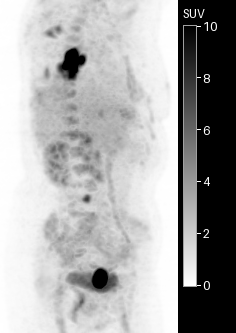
FDG PET of the trunk, maximum intensity projection, right anterior oblique view, rotated 60°, shoulders to thighs, in inverted gray scale.
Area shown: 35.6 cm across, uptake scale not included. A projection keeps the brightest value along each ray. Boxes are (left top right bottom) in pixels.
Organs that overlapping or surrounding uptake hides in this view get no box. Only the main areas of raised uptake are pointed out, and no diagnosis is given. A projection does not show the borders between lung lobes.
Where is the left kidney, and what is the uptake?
At (71 122 109 186); peak SUV 6.8 in this picture.
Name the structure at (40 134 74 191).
Right kidney, peak SUV 6.1 in this picture.
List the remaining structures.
Urinary bladder: (65 271 122 299); peak SUV 7.7 in this picture
An area of increased uptake lies in the chest, right of the midline, covering (53 43 88 82); peak above SUV 10, the top of the scale. A focus of increased uptake lies over the left hip bone, at (91 266 109 288); peak above SUV 10, the top of the scale. There is a focus of increased uptake over the spine (peak SUV 7.8 in this picture), at (81 194 92 203). A focus of increased uptake lies over the right upper lobe, at (44 25 63 38); peak SUV 6.0 in this picture. A focus of increased uptake lies in the chest, right of the midline, at (43 67 51 80); peak SUV 4.8 in this picture.
Further increased uptake at (73 293 85 312) (peak SUV 6.4 in this picture) lies outside the named organs, though on this projection it may overlap them.